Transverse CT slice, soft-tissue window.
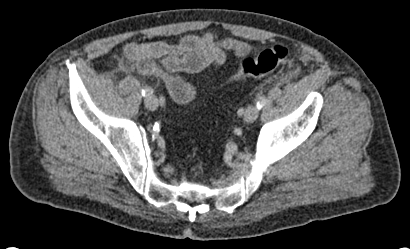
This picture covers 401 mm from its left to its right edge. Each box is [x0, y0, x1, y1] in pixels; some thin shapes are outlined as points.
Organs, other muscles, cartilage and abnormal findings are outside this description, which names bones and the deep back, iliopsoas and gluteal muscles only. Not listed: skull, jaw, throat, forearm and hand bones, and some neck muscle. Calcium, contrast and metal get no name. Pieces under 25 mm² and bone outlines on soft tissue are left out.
Pelvis.
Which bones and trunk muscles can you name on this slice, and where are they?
On this slice:
- Left ilium: outline 311,92 321,95 321,108 310,134 287,154 269,163 256,188 246,191 246,179 252,171 251,162 257,157 258,136 263,125 290,115
- Right ilium: outline 68,61 74,64 80,81 98,109 136,125 145,156 142,188 134,188 108,147 75,114
- Sacrum: outline 145,141 154,177 163,184 176,187 185,182 214,190 227,189 242,179 244,200 228,212 215,206 219,194 208,195 205,198 207,211 195,211 193,220 189,220 188,211 180,211 173,201 154,205 145,195 148,174
- Left gluteus maximus: [238, 173, 368, 221]
- Right gluteus maximus: outline 46,156 131,190 141,198 144,214 131,214 104,201 58,188 43,168
- Left gluteus medius: [277, 95, 367, 177]
- Right gluteus medius: outline 43,90 47,92 62,126 92,149 110,156 114,162 110,169 92,169 63,160 43,146 35,120 35,102
- Left gluteus minimus: outline 335,90 347,95 338,120 318,143 300,152 299,145 319,126 326,99
- Right gluteus minimus: outline 58,72 65,75 71,111 99,141 99,146 71,131 57,114 52,82
- Left iliopsoas: [263, 69, 327, 120]
- Right iliopsoas: [78, 65, 139, 117]